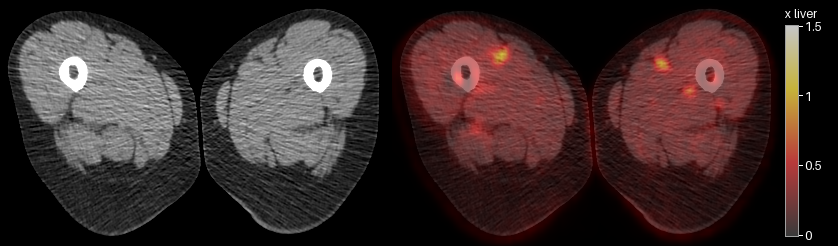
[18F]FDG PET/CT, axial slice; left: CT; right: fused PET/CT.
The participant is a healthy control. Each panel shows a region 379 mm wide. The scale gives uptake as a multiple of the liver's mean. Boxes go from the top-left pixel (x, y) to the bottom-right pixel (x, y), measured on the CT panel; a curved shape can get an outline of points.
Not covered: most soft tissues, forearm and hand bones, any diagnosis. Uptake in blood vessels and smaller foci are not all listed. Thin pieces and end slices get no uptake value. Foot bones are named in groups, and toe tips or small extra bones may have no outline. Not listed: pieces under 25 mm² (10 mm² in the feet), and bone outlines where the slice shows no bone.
Thighs.
Left femur, (303, 58) to (331, 92), about 0.3 x liver. Right femur (59, 56) to (87, 91): about 0.3 x liver.